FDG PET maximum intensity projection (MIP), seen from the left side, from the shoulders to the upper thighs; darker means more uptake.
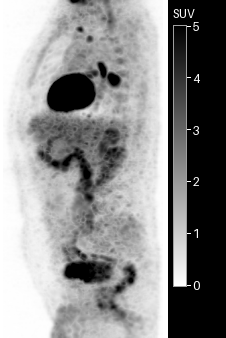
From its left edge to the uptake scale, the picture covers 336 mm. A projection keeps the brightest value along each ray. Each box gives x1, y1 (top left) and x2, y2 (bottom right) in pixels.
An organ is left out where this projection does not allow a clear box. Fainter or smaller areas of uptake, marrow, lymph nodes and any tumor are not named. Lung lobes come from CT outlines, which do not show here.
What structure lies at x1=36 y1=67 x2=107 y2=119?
Heart, peak above SUV 5, the top of the scale.
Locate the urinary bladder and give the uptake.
At x1=61 y1=257 x2=111 y2=284; peak above SUV 5, the top of the scale.
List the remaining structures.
Kidney region: x1=83 y1=124 x2=129 y2=197; peak above SUV 5, the top of the scale
A focus of increased uptake lies at the level of the chest, at x1=106 y1=71 x2=121 y2=87; peak above SUV 5, the top of the scale. A focus of increased uptake lies at the level of the chest, at x1=96 y1=61 x2=107 y2=78; peak above SUV 5, the top of the scale. Focal uptake at the level of the lower neck, at x1=68 y1=0 x2=91 y2=6: peak above SUV 5, the top of the scale. There is a focus of increased uptake at the level of the chest (peak SUV 4.9 in this picture), at x1=75 y1=26 x2=83 y2=33. There is a focus of increased uptake at the level of the chest (peak SUV 4.5 in this picture), at x1=84 y1=70 x2=98 y2=79. A focus of increased uptake lies at the level of the chest, at x1=85 y1=36 x2=93 y2=42; peak SUV 4.1 in this picture.
Further areas of uptake project over the abdomen or pelvis at x1=49 y1=147 x2=88 y2=173, x1=125 y1=266 x2=135 y2=284, x1=84 y1=191 x2=92 y2=201 and x1=114 y1=284 x2=123 y2=293; brightest of these: peak above SUV 5, the top of the scale.